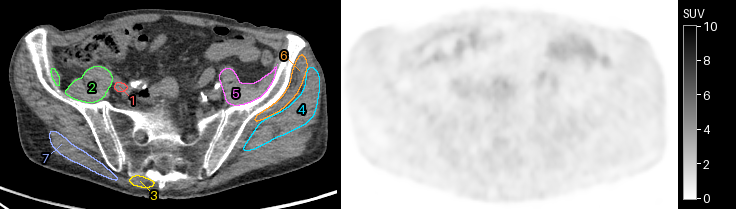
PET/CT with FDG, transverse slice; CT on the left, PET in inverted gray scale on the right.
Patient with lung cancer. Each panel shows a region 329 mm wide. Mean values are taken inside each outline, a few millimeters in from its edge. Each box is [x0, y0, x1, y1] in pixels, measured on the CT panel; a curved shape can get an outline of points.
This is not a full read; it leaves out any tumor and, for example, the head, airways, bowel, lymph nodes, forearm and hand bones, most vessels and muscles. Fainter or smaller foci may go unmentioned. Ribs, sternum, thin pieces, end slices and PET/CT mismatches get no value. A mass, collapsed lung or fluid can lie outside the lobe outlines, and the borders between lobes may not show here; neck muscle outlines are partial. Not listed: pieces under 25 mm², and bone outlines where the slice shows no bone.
Pelvic level.
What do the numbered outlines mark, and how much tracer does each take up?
1: right iliac vein
2: right iliopsoas muscle, mean SUV 0.7
3: right paraspinal muscles
4: left gluteus medius, mean SUV 0.8
5: left iliopsoas muscle, mean SUV 0.7
6: left gluteus minimus, mean SUV 0.8
7: right gluteus maximus, mean SUV 0.8
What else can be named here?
Left iliac artery: [215, 82, 220, 88]
Right iliac artery: [130, 81, 143, 85]
Left iliac vein: [208, 89, 220, 99]
Left paraspinal muscles: [177, 182, 187, 187]
Left gluteus maximus: outline 300,134 305,137 305,144 296,154 247,170 221,183 211,183 244,156; mean SUV 0.9
Right gluteus medius: outline 19,76 75,116 88,130 91,143 78,143 39,117 19,90; mean SUV 0.8
Right gluteus minimus: [27, 61, 41, 90]
Left iliac bone: outline 289,35 299,37 304,45 291,65 284,91 247,121 223,161 209,174 207,157 224,112 253,101 270,87 286,57; mean SUV 1.2
Right iliac bone: outline 40,28 45,30 45,53 53,84 77,101 87,104 105,102 105,117 116,137 121,157 117,169 106,162 82,113 55,97 41,83 26,42 26,37; mean SUV 1.3
Sacrum: [106, 106, 223, 188]; mean SUV 1.2